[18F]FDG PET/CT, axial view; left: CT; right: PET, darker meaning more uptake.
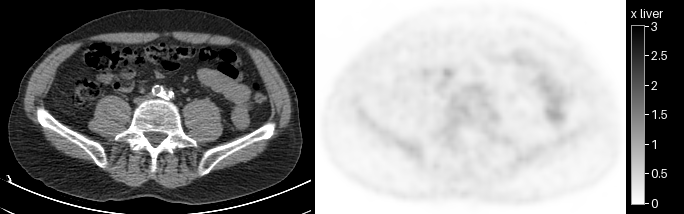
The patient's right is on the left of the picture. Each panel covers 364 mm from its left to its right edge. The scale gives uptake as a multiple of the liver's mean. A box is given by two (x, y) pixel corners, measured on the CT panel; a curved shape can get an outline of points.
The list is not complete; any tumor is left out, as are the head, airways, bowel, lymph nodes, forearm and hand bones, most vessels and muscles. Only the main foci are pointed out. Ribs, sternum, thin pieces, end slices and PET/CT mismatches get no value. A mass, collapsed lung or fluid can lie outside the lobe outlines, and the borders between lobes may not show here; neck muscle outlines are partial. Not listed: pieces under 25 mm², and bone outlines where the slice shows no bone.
Lower abdomen, at the iliac crests.
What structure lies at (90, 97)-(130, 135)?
Right psoas, mean uptake 0.3 times the liver's.
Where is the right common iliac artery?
At (152, 85)-(162, 95).
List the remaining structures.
Right gluteus medius: outline (44, 131) (51, 131) (78, 146) (89, 159) (84, 161) (57, 148) (45, 138); mean uptake 0.2 times the liver's
Right deep back muscles: (108, 150)-(148, 184); mean uptake 0.3 times the liver's
Left psoas: (183, 100)-(219, 140); mean uptake 0.2 times the liver's
Left common iliac artery: (162, 90)-(173, 99)
Left ilium: outline (269, 124) (273, 126) (273, 130) (268, 138) (254, 141) (220, 159) (206, 173) (200, 172) (200, 163) (209, 150) (230, 144); mean uptake 0.5 times the liver's
Right ilium: outline (40, 110) (67, 129) (98, 144) (105, 156) (104, 166) (98, 165) (77, 144) (42, 125) (37, 117); mean uptake 0.5 times the liver's
Left gluteus medius: (218, 142)-(263, 167); mean uptake 0.2 times the liver's
Vertebrae (parts of two levels): outline (152, 100) (172, 104) (178, 114) (181, 130) (196, 144) (184, 147) (164, 145) (156, 155) (153, 170) (152, 157) (144, 143) (136, 143) (133, 148) (128, 142) (115, 139) (130, 127) (135, 111) (143, 103) and (135, 144)-(143, 149); mean uptake 0.6 times the liver's
Left deep back muscles: (158, 156)-(195, 186); mean uptake 0.3 times the liver's